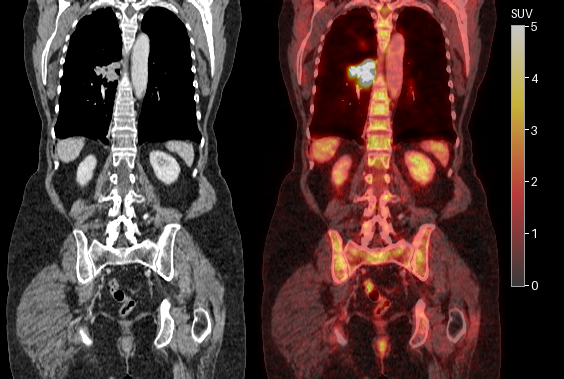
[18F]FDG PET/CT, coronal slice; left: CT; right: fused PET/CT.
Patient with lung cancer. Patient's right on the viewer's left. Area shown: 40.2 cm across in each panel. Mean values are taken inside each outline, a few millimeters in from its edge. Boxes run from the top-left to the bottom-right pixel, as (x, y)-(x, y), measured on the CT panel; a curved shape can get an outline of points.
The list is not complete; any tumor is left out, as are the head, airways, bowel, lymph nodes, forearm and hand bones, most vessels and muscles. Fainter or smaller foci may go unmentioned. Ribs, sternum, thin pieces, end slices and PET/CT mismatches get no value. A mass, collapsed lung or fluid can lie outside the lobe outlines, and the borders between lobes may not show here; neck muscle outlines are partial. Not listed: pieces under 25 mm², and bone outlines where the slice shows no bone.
The plane lies in the back part of the trunk.
Outlined structures:
Left kidney: (149, 150)-(179, 183); SUVmean about 2.9
Right kidney: (76, 154)-(95, 185)
Liver: (57, 139)-(83, 162); SUVmean about 2.6
Left lower lobe: (138, 53)-(201, 142); SUVmean about 0.5
Right lower lobe: (54, 51)-(121, 142); SUVmean about 0.6
Left upper lobe: (141, 8)-(190, 67); SUVmean about 0.4
Right upper lobe: (63, 8)-(121, 65); SUVmean about 0.6
Spleen: (165, 141)-(193, 166); SUVmean about 2.4
Aorta: (131, 34)-(149, 98); SUVmean about 1.7
Left gluteus maximus: (216, 293)-(220, 314)
Right gluteus maximus: (21, 263)-(71, 378); SUVmean about 0.6
Left gluteus medius: (174, 231)-(219, 307); SUVmean about 0.7
Right gluteus medius: (60, 235)-(76, 279); SUVmean about 0.8
Left psoas: (138, 163)-(147, 190)
Right psoas: (103, 156)-(109, 175)
Left ilium: (155, 223)-(180, 280); SUVmean about 2.4
Left hip bone: (155, 298)-(173, 348); SUVmean about 1.7
Right ilium: (73, 229)-(92, 282); SUVmean about 2.7
Right ischium: (79, 328)-(92, 346)
Sacrum: (87, 238)-(157, 275); SUVmean about 2.3
Left femur: (191, 308)-(210, 342); SUVmean about 0.4
Left scapula: outline (186, 0) (211, 0) (209, 10) (213, 53) (212, 72) (210, 51) (202, 17) (199, 9); SUVmean about 1.7
Right scapula: outline (58, 0) (65, 0) (69, 5) (59, 15) (54, 35) (48, 47) (44, 83) (41, 74) (41, 56) (48, 39) (55, 29) (59, 8); SUVmean about 1.9
Vertebrae (parts of 15 levels): (124, 0)-(135, 3) and (111, 0)-(126, 10) and (132, 0)-(148, 8) and (121, 13)-(137, 27) and (122, 28)-(135, 40) and (124, 39)-(131, 50) and (121, 77)-(128, 85) and (117, 88)-(132, 100) and (114, 101)-(133, 115) and (111, 118)-(135, 130) and (111, 133)-(135, 149) and (112, 152)-(134, 168) and (110, 174)-(116, 183) and (129, 174)-(134, 181) and outline (113, 188) (120, 199) (120, 204) (115, 215) (113, 215) (113, 201) (111, 198) (109, 200) (101, 200) (100, 202) (98, 200) (100, 195) (104, 195) (105, 197) (109, 195) and outline (131, 188) (135, 194) (140, 195) (143, 200) (142, 202) (136, 202) (135, 200) (130, 202) (128, 205) (128, 215) (126, 215) (124, 199) (126, 195) (129, 194) (129, 189) and outline (130, 206) (133, 208) (135, 217) (130, 218) (131, 226) (129, 230) (127, 230) (127, 225) (124, 221) (120, 220) (113, 232) (111, 230) (110, 221) (116, 220) (119, 216) (123, 216) (128, 220) and (108, 208)-(111, 215) and (143, 214)-(147, 219) and (125, 223)-(140, 237) and (106, 225)-(117, 239); SUVmean about 3.1
Right ribs: (90, 0)-(111, 8) and (116, 13)-(120, 20) and (72, 21)-(76, 27) and (65, 36)-(68, 40) and (63, 47)-(65, 52) and (60, 58)-(64, 65) and (59, 69)-(62, 76) and (57, 86)-(60, 93) and (55, 105)-(58, 113) and (51, 128)-(53, 138) and (54, 161)-(57, 168)
Left ribs: outline (149, 0) (157, 0) (158, 2) (162, 2) (163, 4) (165, 2) (166, 4) (170, 4) (173, 8) (176, 9) (177, 12) (171, 10) (170, 8) (161, 7) (160, 5) (149, 5) and (138, 13)-(142, 18) and (185, 24)-(189, 29) and (190, 38)-(193, 44) and (191, 53)-(194, 59) and (191, 66)-(195, 72) and (193, 81)-(196, 87) and (194, 94)-(198, 102) and (197, 113)-(199, 119) and (200, 137)-(203, 145) and (193, 169)-(196, 175)
A focus of increased uptake lies in the right lung field, in or next to the right lower lobe, at (93, 60)-(119, 85); peak over SUV 5, where the scale ends.